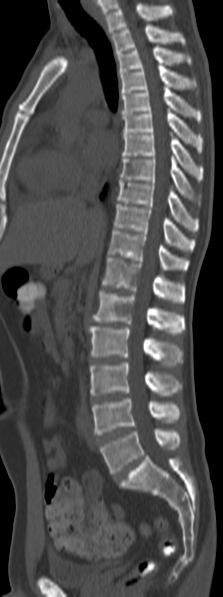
Sagittal CT following the curve of the spine, bone window.
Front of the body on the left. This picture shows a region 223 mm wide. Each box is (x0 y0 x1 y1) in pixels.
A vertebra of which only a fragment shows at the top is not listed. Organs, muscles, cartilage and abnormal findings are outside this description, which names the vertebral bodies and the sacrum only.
Vertebral levels from the top down:
- C7: (102 0 116 10) (cut by the top edge)
- T1: (108 12 123 29)
- T2: (113 32 131 50)
- T3: (119 54 140 71)
- T4: (121 72 145 92)
- T5: (124 93 148 113)
- T6: (124 114 151 131)
- T7: (124 135 154 155)
- T8: (123 162 154 179)
- T9: (120 184 153 205)
- T10: (114 207 150 230)
- T11: (110 231 143 257)
- T12: (104 258 137 288)
- L1: (96 294 133 320)
- L2: (91 327 128 356)
- L3: (91 363 128 394)
- L4: (93 399 133 432)
- L5: (102 435 142 470)
- Sacrum and coccyx: (120 456 195 581)